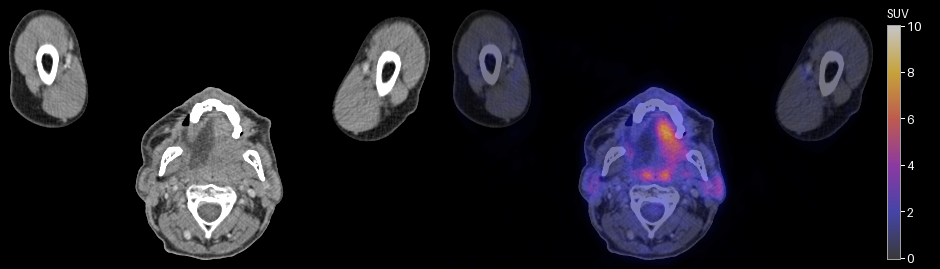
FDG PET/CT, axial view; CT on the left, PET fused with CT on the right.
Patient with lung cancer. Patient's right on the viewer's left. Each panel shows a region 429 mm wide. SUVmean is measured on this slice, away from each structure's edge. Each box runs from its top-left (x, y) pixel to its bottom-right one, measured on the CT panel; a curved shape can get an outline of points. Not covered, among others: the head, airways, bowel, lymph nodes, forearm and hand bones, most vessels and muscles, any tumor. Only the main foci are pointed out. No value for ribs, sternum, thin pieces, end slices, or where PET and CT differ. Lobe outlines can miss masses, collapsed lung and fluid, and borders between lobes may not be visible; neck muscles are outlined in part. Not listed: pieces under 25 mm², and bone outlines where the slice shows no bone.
Level of the upper cervical spine.
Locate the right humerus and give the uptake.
At (37, 44) to (57, 85); SUVmean 0.6.
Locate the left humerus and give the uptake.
At (376, 51) to (399, 96); SUVmean 0.3.
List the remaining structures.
Cervical vertebra: (187, 184) to (236, 237); SUVmean 1.2
An area of increased uptake lies at the level of the upper neck, left of the midline, next to the spine, covering (188, 113) to (246, 182); peak SUV 7.2 in this picture. A focus of increased uptake lies at the level of the upper neck, far left of the midline, at (258, 176) to (279, 197); peak SUV 3.8 in this picture. There is a focus of increased uptake at the level of the upper neck, right of the midline, in front of the spine (peak SUV 3.3 in this picture), at (183, 144) to (190, 157). A focus of increased uptake lies at the level of the upper neck, left of the midline, in front of the spine, at (237, 169) to (248, 177); peak SUV 3.3 in this picture. There is a focus of increased uptake at the level of the upper neck, far right of the midline (peak SUV 3.0 in this picture), at (144, 175) to (157, 194).